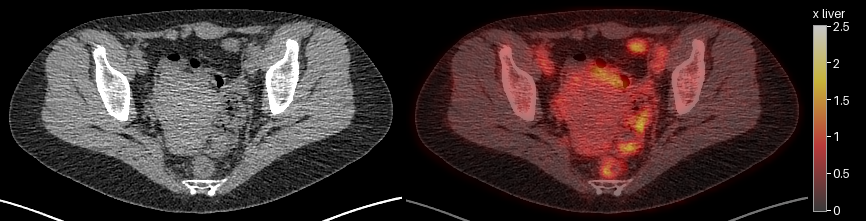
18F-FDG PET/CT, axial view; CT on the left, PET fused with CT on the right.
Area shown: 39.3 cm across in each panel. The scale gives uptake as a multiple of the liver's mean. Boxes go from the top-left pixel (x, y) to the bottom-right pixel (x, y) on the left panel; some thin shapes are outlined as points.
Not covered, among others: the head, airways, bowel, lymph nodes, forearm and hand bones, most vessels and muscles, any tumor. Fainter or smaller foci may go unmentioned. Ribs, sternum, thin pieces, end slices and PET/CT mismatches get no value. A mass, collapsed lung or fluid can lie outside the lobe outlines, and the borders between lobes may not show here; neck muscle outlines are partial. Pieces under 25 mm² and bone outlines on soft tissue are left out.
The slice passes through the pelvis.
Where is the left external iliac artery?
At (249, 44) to (260, 56).
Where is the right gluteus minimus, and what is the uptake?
At (72, 49) to (103, 111); mean uptake 0.3 times the liver's.
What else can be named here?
Right gluteus maximus: outline (48, 107) (81, 126) (145, 147) (176, 178) (179, 188) (168, 188) (116, 157) (57, 136) (44, 119); mean uptake 0.2 times the liver's
Right external iliac vein: (135, 57) to (147, 74)
Right iliopsoas: (90, 33) to (133, 76); mean uptake 0.4 times the liver's
Right gluteus medius: (46, 49) to (87, 122); mean uptake 0.3 times the liver's
Left ilium: (265, 40) to (297, 114); mean uptake 0.6 times the liver's
Right ilium: (94, 46) to (130, 120); mean uptake 0.6 times the liver's
Left gluteus maximus: outline (348, 98) (350, 119) (341, 128) (285, 152) (248, 179) (235, 180) (237, 167) (275, 133) (304, 123); mean uptake 0.2 times the liver's
Left gluteus medius: (291, 38) to (348, 120); mean uptake 0.3 times the liver's
Right external iliac artery: (131, 49) to (140, 57)
Left gluteus minimus: (292, 41) to (317, 108); mean uptake 0.3 times the liver's
Left external iliac vein: (245, 52) to (257, 72)
Sacrum: (183, 180) to (224, 194)
Left iliopsoas: (258, 24) to (300, 66); mean uptake 0.3 times the liver's